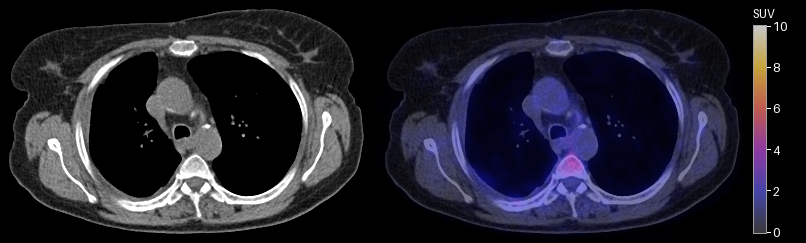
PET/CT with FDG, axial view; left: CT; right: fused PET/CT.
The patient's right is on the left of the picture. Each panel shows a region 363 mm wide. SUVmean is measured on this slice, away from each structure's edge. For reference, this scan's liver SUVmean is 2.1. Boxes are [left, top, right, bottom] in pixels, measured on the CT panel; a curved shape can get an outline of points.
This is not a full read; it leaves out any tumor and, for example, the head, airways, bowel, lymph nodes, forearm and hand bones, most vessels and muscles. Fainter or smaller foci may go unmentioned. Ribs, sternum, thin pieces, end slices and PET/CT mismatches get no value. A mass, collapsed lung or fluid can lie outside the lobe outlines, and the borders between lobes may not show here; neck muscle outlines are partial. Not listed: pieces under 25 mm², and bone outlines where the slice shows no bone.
Chest.
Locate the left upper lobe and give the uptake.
At [188, 52, 301, 163]; SUVmean 0.5, well below the liver.
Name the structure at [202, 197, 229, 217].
Left deep back muscles, SUVmean 1.3.
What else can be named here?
Left lower lobe: [213, 153, 289, 194]; SUVmean 0.5, well below the liver
Vertebrae (parts of two levels): [180, 155, 209, 177] and [202, 183, 209, 191] and [182, 184, 189, 191] and [185, 192, 199, 216] and [168, 194, 179, 203] and [213, 194, 223, 200]; SUVmean 3.5
Right scapula: outline 52,138 59,143 63,164 69,174 94,197 94,200 91,201 83,189 65,172 58,153 48,145 48,141
Right upper lobe: [90, 53, 179, 196]; SUVmean 0.5, well below the liver
Left scapula: outline 325,111 329,114 331,120 324,132 322,150 311,171 303,178 320,149 320,138 323,128 322,115
Aorta: [159, 78, 192, 114] and [196, 127, 221, 159]; SUVmean 1.6, below the liver
Left ribs: [244, 52, 273, 68] and [290, 80, 307, 123] and outline 293,172 281,191 264,202 256,203 228,202 209,181 211,175 219,186 230,193 252,197 272,189
Right ribs: [88, 58, 119, 89] and [76, 126, 93, 177] and outline 178,174 181,182 163,205 131,209 119,202 150,201 165,192 175,182
Sternum: [171, 41, 195, 54]
Right deep back muscles: [164, 198, 192, 217]; SUVmean 1.1